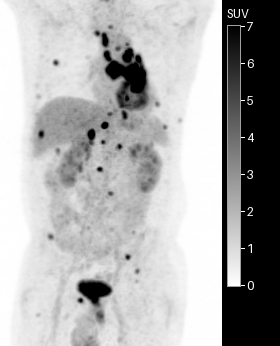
FDG PET of the trunk, maximum intensity projection, left anterior oblique view, rotated 25°, shoulders to thighs, in inverted gray scale.
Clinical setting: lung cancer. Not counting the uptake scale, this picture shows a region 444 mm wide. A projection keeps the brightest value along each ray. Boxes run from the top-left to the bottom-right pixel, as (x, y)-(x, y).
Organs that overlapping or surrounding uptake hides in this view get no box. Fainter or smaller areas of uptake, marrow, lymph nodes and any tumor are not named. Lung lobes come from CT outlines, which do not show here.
| Structure | Location | Uptake |
|---|---|---|
| heart | (89, 71)-(151, 112) | peak above SUV 7, the top of the scale |
| liver | (30, 97)-(127, 160) | projected value about SUV 2.6 |
| spleen | (131, 111)-(170, 148) | projected value about SUV 2.0 |
| right kidney | (53, 138)-(95, 195) | peak SUV 5.1 in this picture |
| left kidney | (120, 141)-(164, 199) | peak SUV 5.0 in this picture |
| urinary bladder | (75, 278)-(113, 307) | peak above SUV 7, the top of the scale |
An area of increased uptake lies in the chest, left of the midline, covering (101, 46)-(149, 101); peak above SUV 7, the top of the scale. There is a focus of increased uptake over the right adrenal gland (peak above SUV 7, the top of the scale), at (85, 128)-(95, 145). Focal uptake over the spine, at (100, 121)-(110, 129): peak above SUV 7, the top of the scale. There is a focus of increased uptake in the chest, left of the midline (peak above SUV 7, the top of the scale), at (93, 29)-(110, 48). Focal uptake over the spine, at (96, 166)-(103, 172): peak above SUV 7, the top of the scale. A focus of increased uptake lies in the lower chest or upper abdomen, left of the midline, at (120, 109)-(129, 120); peak above SUV 7, the top of the scale.
Further increased uptake at (95, 311)-(104, 319) (peak SUV 5.1 in this picture) lies outside the named organs, though on this projection it may overlap them. There is also increased uptake at (37, 129)-(44, 139) on this projection (peak above SUV 7, the top of the scale).